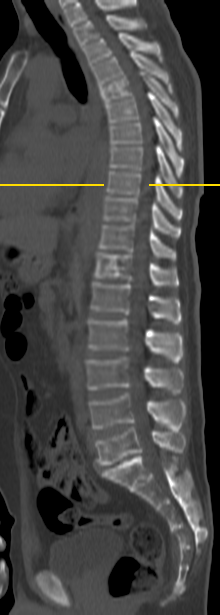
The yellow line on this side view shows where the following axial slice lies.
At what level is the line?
Level: T9.
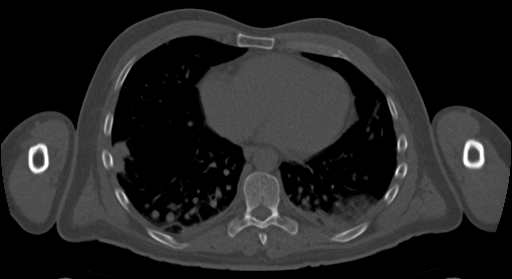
Transverse CT slice, bone window.
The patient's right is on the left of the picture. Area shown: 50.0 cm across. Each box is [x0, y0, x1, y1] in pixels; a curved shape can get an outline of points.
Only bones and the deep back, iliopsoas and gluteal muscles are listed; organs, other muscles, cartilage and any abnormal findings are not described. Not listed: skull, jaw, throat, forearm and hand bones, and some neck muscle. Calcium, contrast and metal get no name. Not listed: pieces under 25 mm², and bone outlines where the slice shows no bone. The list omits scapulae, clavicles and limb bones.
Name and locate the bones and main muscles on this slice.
[{"structure": "part of T8", "location": "[258, 233, 265, 244]"}, {"structure": "T9 vertebra", "location": "[228, 172, 297, 236]"}, {"structure": "left 4th rib", "location": "[332, 51, 350, 61]"}, {"structure": "left 5th rib", "location": "[388, 97, 397, 119]"}, {"structure": "left 6th rib", "location": "[397, 136, 407, 151]"}, {"structure": "left 7th rib", "location": "[395, 163, 407, 178]"}, {"structure": "left 8th rib", "location": "[385, 185, 397, 204]"}, {"structure": "left 9th rib", "location": "[331, 223, 367, 241]"}, {"structure": "right 5th rib", "location": "[115, 59, 133, 90]"}, {"structure": "right 6th rib", "location": "[104, 114, 113, 135]"}, {"structure": "right 7th rib", "location": "[103, 151, 113, 168]"}, {"structure": "right 8th rib", "location": "[115, 189, 130, 211]"}, {"structure": "right 9th rib", "location": "[147, 229, 188, 248]"}, {"structure": "sternum", "location": "[236, 33, 274, 48]"}, {"structure": "left deep back muscles", "location": "[268, 229, 311, 253]"}, {"structure": "right deep back muscles", "location": "[211, 229, 257, 252]"}]